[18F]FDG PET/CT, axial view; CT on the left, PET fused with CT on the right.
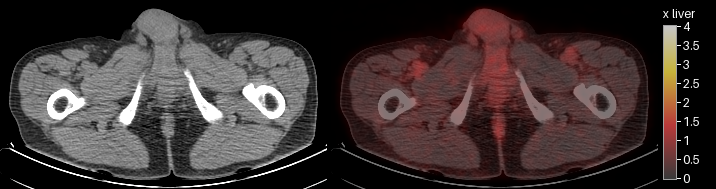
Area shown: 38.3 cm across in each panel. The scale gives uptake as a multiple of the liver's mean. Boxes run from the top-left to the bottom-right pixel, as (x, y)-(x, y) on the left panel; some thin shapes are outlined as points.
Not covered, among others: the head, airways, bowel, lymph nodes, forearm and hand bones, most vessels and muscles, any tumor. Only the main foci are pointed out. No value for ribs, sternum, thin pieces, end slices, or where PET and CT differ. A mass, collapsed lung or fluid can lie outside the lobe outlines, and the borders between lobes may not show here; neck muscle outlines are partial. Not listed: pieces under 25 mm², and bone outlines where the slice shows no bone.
Pelvis.
The left gluteus maximus is at (193, 125)-(279, 167), mean uptake 0.2 times the liver's. The right gluteus maximus is at (50, 128)-(146, 166), mean uptake 0.3 times the liver's. The left inferior pubic (ischiopubic) ramus and ischium are at outline (186, 70) (200, 95) (220, 113) (221, 116) (213, 122) (204, 118) (200, 111) (185, 76), mean uptake 0.3 times the liver's. Right inferior pubic (ischiopubic) ramus and ischium: outline (139, 83) (141, 88) (133, 117) (129, 123) (123, 124) (119, 117) (132, 100). Left femur (243, 84)-(284, 118): mean uptake 0.2 times the liver's. Right femur, (47, 89)-(84, 119), mean uptake 0.2 times the liver's.